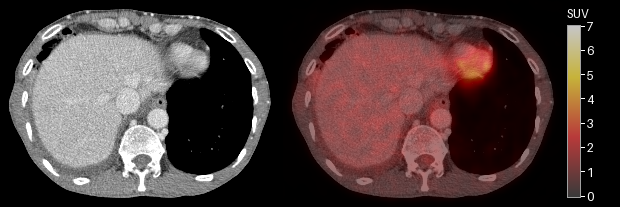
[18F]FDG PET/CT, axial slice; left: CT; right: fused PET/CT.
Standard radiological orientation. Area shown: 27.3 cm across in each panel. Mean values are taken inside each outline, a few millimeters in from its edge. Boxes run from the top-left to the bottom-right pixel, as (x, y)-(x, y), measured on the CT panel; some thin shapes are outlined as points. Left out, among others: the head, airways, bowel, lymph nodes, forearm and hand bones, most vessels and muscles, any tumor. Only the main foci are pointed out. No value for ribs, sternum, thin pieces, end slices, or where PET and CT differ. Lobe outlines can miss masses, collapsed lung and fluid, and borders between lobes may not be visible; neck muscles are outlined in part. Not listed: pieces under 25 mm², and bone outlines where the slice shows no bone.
Level of the lung bases and upper abdomen.
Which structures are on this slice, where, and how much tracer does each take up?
| Structure | Location | Uptake |
|---|---|---|
| liver | (33, 35)-(164, 165) | SUVmean about 1.4 |
| left lower lobe | (165, 75)-(252, 174) | SUVmean about 0.4 |
| right lower lobe | (37, 41)-(52, 60) | - |
| left upper lobe | (202, 29)-(250, 86) | SUVmean about 0.3 |
| myocardium | (182, 49)-(210, 78) | - |
| right ventricle | (164, 43)-(192, 68) | SUVmean about 1.8 |
| aorta | (147, 109)-(167, 128) | SUVmean about 1.6 |
| inferior vena cava | (116, 87)-(140, 112) | SUVmean about 1.3 |
| left deep back muscles | (148, 173)-(196, 194) | SUVmean about 0.6 |
| right deep back muscles | (93, 173)-(136, 192) | SUVmean about 0.7 |
| vertebrae (parts of two levels) | (119, 126)-(163, 177) and (130, 169)-(152, 191) | - |
| right ribs | (42, 24)-(59, 38) and (24, 59)-(32, 74) and (22, 92)-(27, 106) and (27, 124)-(30, 138) and (44, 160)-(58, 175) and (74, 178)-(89, 183) | - |
| left ribs | (219, 30)-(235, 42) and (245, 59)-(255, 74) and (251, 87)-(257, 103) and (251, 116)-(255, 132) and (233, 149)-(244, 166) and (196, 175)-(212, 180) | - |